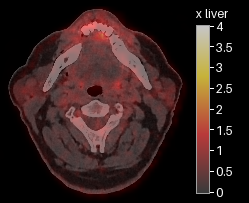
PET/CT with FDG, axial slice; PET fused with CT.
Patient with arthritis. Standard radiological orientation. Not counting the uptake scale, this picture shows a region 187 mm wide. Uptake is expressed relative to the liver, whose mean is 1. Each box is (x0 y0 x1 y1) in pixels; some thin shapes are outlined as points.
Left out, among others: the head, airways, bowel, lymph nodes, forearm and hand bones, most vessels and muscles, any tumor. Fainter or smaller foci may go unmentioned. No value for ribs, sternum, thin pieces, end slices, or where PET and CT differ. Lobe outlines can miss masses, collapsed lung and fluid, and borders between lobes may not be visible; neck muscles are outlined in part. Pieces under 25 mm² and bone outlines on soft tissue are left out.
Level of the upper cervical spine.
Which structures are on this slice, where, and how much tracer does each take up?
Cervical vertebrae (parts of two levels): (85 100 108 118) and outline 119,105 126,109 126,113 121,115 120,124 109,132 104,150 101,151 98,141 90,148 75,123 81,120 87,128 98,132 116,116 and (66 109 71 118) and (70 117 77 124)